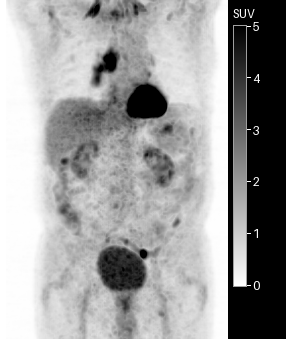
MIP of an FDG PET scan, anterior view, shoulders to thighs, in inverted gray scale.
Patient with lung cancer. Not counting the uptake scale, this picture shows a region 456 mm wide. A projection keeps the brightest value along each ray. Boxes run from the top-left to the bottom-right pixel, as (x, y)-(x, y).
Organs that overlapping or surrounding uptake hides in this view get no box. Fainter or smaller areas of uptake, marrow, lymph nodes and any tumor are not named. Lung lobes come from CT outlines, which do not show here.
The heart is at (101, 65)-(170, 119), peak over SUV 5, where the scale ends. The liver is at (45, 99)-(144, 174), projected value about SUV 2.6. Spleen (147, 107)-(195, 147): projected value about SUV 1.8. The right kidney is at (67, 130)-(105, 183), peak SUV 3.9 in this picture. Left kidney, (141, 134)-(182, 191), peak SUV 4.7 in this picture. Urinary bladder, (96, 248)-(146, 296), peak over SUV 5, where the scale ends.
There is a focus of increased uptake in the lower neck, right of the midline (peak over SUV 5, where the scale ends), at (85, 0)-(101, 17). Increased uptake in the chest, right of the midline covers (92, 47)-(119, 86) (peak over SUV 5, where the scale ends). Focal uptake in the lower neck, left of the midline, at (132, 1)-(146, 15): peak over SUV 5, where the scale ends. There is a focus of increased uptake in the lower neck or upper chest, near the midline (peak SUV 4.3 in this picture), at (109, 8)-(124, 21).
Further areas of uptake project over the abdomen or pelvis at (139, 248)-(147, 258) and (121, 266)-(124, 271); brightest of these: peak over SUV 5, where the scale ends.